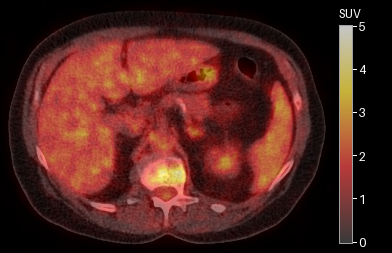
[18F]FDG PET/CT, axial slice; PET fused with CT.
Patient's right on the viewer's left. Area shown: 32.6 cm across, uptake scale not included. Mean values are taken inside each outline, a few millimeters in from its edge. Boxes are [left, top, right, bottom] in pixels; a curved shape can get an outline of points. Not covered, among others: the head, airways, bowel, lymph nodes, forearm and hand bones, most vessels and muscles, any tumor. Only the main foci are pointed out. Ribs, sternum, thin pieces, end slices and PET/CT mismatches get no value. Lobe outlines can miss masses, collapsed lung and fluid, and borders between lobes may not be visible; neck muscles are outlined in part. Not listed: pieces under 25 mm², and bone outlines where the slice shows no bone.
Abdomen.
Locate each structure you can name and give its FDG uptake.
The left adrenal gland is at [183, 125, 205, 136]. Left kidney [206, 145, 239, 178]: SUVmean 2.2, similar to the liver. The liver is at [38, 39, 219, 192], SUVmean 2.0. The pancreas is at [160, 91, 210, 119], SUVmean 1.6, below the liver. Spleen, [248, 82, 291, 192], SUVmean 2.4, above the liver. Stomach [171, 63, 217, 90]: SUVmean 2.0, similar to the liver. Aorta, [148, 128, 171, 150], SUVmean 2.1, similar to the liver. The inferior vena cava is at [118, 117, 144, 136], SUVmean 1.7, similar to the liver. Portal and splenic vein at [131, 108, 147, 115] and [183, 113, 190, 122]. The left deep back muscles are at [172, 205, 233, 232], SUVmean 0.7. The right deep back muscles are at [95, 205, 160, 232], SUVmean 0.8. Vertebra outline 169,157 182,162 185,173 182,193 196,197 197,201 188,202 185,209 172,204 165,224 165,213 155,206 154,197 168,202 178,195 177,188 163,184 149,189 141,179 152,165: SUVmean 3.4. Right ribs: [37, 150, 47, 167] and [93, 203, 115, 211]. The left ribs are at [294, 91, 301, 107] and [271, 159, 293, 187] and [211, 204, 223, 211].